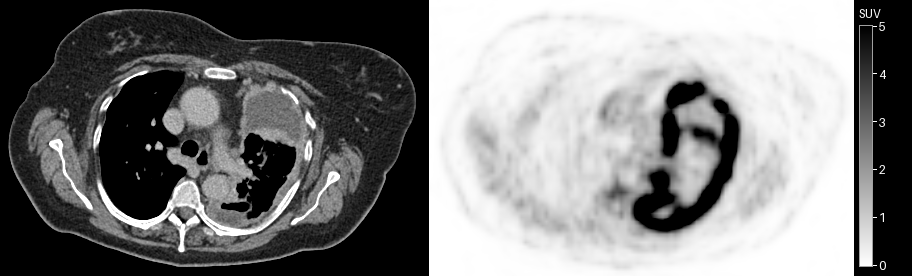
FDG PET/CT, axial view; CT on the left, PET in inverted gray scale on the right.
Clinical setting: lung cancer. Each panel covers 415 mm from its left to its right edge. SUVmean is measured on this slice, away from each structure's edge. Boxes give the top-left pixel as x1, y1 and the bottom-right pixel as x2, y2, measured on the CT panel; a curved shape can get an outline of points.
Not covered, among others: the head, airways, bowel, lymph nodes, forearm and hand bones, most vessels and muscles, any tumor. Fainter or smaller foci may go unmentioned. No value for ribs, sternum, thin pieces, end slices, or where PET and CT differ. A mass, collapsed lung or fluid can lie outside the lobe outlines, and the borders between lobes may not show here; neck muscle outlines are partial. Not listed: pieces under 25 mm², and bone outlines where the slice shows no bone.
The slice passes through the chest.
Left lower lobe at x1=229 y1=206 x2=244 y2=211. The left upper lobe is at x1=241 y1=134 x2=289 y2=204. Right upper lobe, x1=100 y1=72 x2=184 y2=219, SUVmean about 0.6. Aorta, x1=181 y1=88 x2=220 y2=127 and x1=202 y1=174 x2=230 y2=199, SUVmean about 1.4. Pulmonary artery at x1=216 y1=138 x2=235 y2=171. Left deep back muscles x1=187 y1=229 x2=220 y2=247: SUVmean about 0.9. Right deep back muscles x1=151 y1=226 x2=176 y2=244: SUVmean about 1.0. The left scapula is at x1=292 y1=171 x2=339 y2=223. The right scapula is at outline 55,139 59,139 62,143 62,156 68,176 75,187 89,201 91,208 85,204 63,173 60,156 50,145 50,142. The sternum is at x1=206 y1=68 x2=235 y2=78. Vertebrae (parts of two levels), x1=171 y1=182 x2=201 y2=210 and x1=169 y1=214 x2=179 y2=224 and x1=186 y1=216 x2=197 y2=224 and x1=179 y1=225 x2=187 y2=252 and x1=205 y1=228 x2=211 y2=233, SUVmean about 2.8. The right ribs are at x1=119 y1=71 x2=147 y2=85 and x1=100 y1=97 x2=112 y2=111 and x1=93 y1=126 x2=101 y2=148 and outline 99,183 113,207 136,220 157,217 169,202 172,209 163,220 152,226 143,228 130,224 111,213 100,194. The left ribs are at x1=282 y1=89 x2=297 y2=103 and x1=305 y1=112 x2=315 y2=128 and x1=305 y1=141 x2=310 y2=160 and outline 298,181 286,207 266,227 253,233 219,234 199,216 202,208 208,218 227,228 257,226 271,216.
An area of increased uptake lies in the chest, left of the midline, next to the left upper lobe and a left rib, covering x1=202 y1=81 x2=310 y2=231; peak over SUV 5, where the scale ends.